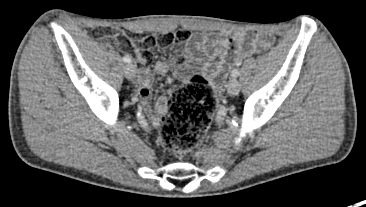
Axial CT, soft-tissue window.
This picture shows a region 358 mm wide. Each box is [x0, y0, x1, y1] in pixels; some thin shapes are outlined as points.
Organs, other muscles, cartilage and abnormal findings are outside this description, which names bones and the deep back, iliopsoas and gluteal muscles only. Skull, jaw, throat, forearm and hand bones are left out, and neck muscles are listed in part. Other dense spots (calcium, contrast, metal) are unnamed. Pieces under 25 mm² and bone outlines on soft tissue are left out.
Pelvis.
| Structure | Location |
|---|---|
| left ilium | outline 304,16 315,23 315,31 304,50 295,83 266,122 240,135 245,103 282,68 299,37 |
| right ilium | outline 53,23 72,38 82,60 99,79 115,90 118,96 115,122 100,119 74,85 57,43 |
| sacrum | [139, 163, 224, 191] |
| left gluteus maximus | outline 330,124 338,127 339,137 329,151 264,169 238,182 225,179 233,167 254,153 299,140 |
| right gluteus maximus | outline 28,115 46,126 113,153 135,170 138,180 135,183 120,182 101,172 45,156 34,148 28,137 25,125 |
| left gluteus medius | outline 325,47 332,49 341,78 339,109 335,117 312,131 264,142 262,136 283,120 310,91 |
| right gluteus medius | [20, 43, 99, 135] |
| left gluteus minimus | outline 313,36 323,41 324,49 312,83 303,99 290,111 280,112 279,107 299,79 305,52 |
| right gluteus minimus | outline 43,32 52,38 62,68 84,98 87,111 66,99 51,75 40,46 |
| left iliopsoas | [239, 29, 298, 90] |
| right iliopsoas | [63, 21, 121, 84] |